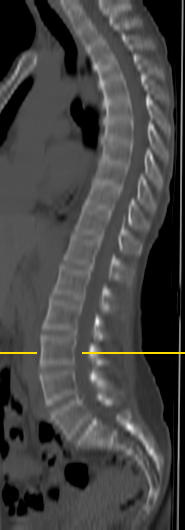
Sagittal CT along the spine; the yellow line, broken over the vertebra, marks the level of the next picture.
Level: L3.
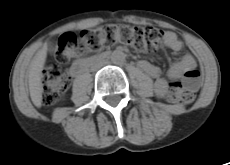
Transverse CT slice, soft-tissue window.
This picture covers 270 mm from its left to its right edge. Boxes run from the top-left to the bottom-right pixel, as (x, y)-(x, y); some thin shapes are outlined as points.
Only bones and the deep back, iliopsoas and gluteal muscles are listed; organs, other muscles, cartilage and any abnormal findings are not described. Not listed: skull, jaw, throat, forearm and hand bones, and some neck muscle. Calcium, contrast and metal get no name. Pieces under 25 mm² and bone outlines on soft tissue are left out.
L3 vertebra: outline (110, 65) (119, 68) (127, 81) (129, 99) (119, 111) (122, 129) (120, 137) (115, 118) (109, 110) (100, 105) (92, 111) (89, 107) (77, 110) (93, 99) (95, 76) (99, 70). The left deep back muscles are at (124, 106)-(169, 143). Right deep back muscles at (65, 113)-(115, 146). The left psoas is at (128, 67)-(152, 96). Right psoas at (72, 72)-(91, 103).